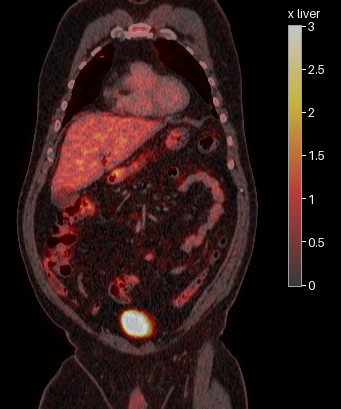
PET/CT with FDG, coronal slice; fused image.
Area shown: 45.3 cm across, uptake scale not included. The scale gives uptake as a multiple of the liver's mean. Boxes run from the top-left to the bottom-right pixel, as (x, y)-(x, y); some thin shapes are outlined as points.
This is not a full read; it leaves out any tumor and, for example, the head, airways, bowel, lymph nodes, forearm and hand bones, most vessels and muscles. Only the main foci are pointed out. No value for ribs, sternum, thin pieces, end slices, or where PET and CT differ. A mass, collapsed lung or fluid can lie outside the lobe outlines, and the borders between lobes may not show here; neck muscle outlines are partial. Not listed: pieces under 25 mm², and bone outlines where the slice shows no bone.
The plane lies in the front part of the trunk.
Structures:
Urinary bladder: (126, 317)-(144, 335); peak over 3 x liver, where the scale ends
Gallbladder: (52, 188)-(78, 207); mean uptake 0.5 times the liver's
Liver: (51, 113)-(164, 196); mean uptake on this slice 1.0 times the whole liver's mean
Right middle lobe: (63, 77)-(101, 125); mean uptake 0.2 times the liver's
Left upper lobe: outline (160, 39) (173, 41) (180, 45) (197, 62) (209, 84) (211, 102) (204, 100) (193, 84) (184, 76) (163, 63) (156, 46) (157, 41) and (212, 107)-(216, 115); mean uptake 0.2 times the liver's
Right upper lobe: (77, 45)-(112, 78); mean uptake 0.1 times the liver's
Pancreas: (135, 167)-(139, 170)
Stomach: (165, 128)-(188, 149) and (113, 167)-(131, 181); mean uptake 0.7 times the liver's; within 1 cm of its outline or inside it: peak uptake 2.0 times the liver's mean
Myocardium: (147, 75)-(189, 115); mean uptake 0.4 times the liver's
Right atrium: (104, 90)-(110, 98)
Left ventricle: (158, 81)-(183, 108); mean uptake 0.5 times the liver's
Right ventricle: (114, 64)-(159, 117); mean uptake 0.5 times the liver's
Portal and splenic vein: (102, 150)-(108, 155)
Sternum: (127, 23)-(150, 37)
Right ribs: (91, 47)-(99, 55) and (79, 62)-(85, 68) and (68, 81)-(73, 87) and (62, 101)-(66, 110) and (55, 120)-(59, 130)
Left ribs: (168, 30)-(175, 38) and (186, 47)-(192, 53) and (199, 62)-(205, 68) and (208, 79)-(214, 85) and (212, 98)-(217, 106) and (220, 114)-(226, 121) and (227, 135)-(231, 143) and (227, 159)-(233, 168)